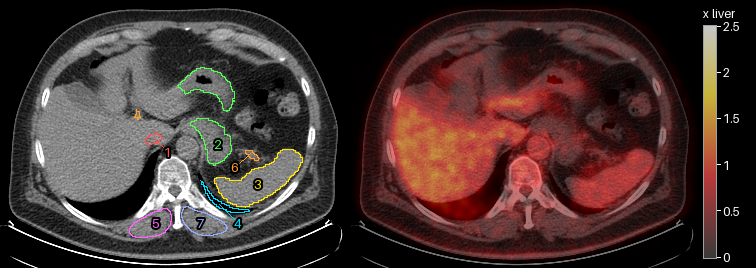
18F-FDG PET/CT, transverse slice; left: CT; right: fused PET/CT.
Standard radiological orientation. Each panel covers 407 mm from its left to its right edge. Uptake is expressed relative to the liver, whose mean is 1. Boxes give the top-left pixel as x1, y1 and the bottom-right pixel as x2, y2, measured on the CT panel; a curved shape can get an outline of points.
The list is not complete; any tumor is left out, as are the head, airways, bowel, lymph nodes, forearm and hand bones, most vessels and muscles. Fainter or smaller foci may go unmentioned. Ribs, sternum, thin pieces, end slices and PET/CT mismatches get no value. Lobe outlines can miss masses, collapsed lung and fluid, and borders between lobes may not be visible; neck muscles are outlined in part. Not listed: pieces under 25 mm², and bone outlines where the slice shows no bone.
Level of the lung bases and upper abdomen.
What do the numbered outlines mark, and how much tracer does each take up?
1: inferior vena cava
2: stomach, mean uptake 0.5 times the liver's
3: spleen, mean uptake 0.8 times the liver's
4: left lower lobe
5: right deep back muscles, mean uptake 0.4 times the liver's
6: portal and splenic vein
7: left deep back muscles, mean uptake 0.3 times the liver's
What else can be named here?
Gallbladder: x1=64 y1=81 x2=103 y2=112; mean uptake 0.6 times the liver's
Liver: x1=40 y1=48 x2=189 y2=200; here 1.1 times the whole liver's mean
Right lower lobe: outline 154,154 156,158 153,162 152,179 143,203 129,215 116,220 99,218 81,211 70,202 95,204 118,198 136,183; mean uptake 0.6 times the liver's
Aorta: x1=176 y1=136 x2=198 y2=158; mean uptake 0.8 times the liver's
Vertebrae (parts of two levels): x1=152 y1=156 x2=199 y2=209 and x1=174 y1=206 x2=180 y2=227; mean uptake 0.9 times the liver's
Right ribs: x1=42 y1=89 x2=48 y2=105 and x1=36 y1=142 x2=43 y2=164 and outline 155,186 158,189 158,193 150,209 141,216 137,216 137,213 149,199 and x1=64 y1=203 x2=102 y2=225
Left ribs: x1=301 y1=79 x2=309 y2=95 and x1=308 y1=127 x2=314 y2=145 and outline 294,182 297,183 295,188 285,199 265,212 257,214 268,208 and outline 192,185 195,186 199,194 210,205 224,216 218,216 201,206 199,200 191,190